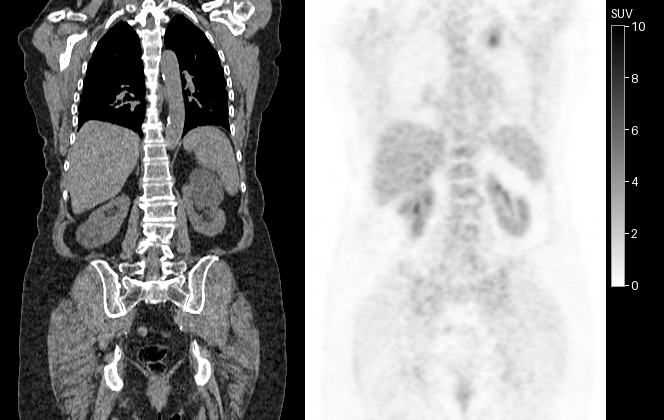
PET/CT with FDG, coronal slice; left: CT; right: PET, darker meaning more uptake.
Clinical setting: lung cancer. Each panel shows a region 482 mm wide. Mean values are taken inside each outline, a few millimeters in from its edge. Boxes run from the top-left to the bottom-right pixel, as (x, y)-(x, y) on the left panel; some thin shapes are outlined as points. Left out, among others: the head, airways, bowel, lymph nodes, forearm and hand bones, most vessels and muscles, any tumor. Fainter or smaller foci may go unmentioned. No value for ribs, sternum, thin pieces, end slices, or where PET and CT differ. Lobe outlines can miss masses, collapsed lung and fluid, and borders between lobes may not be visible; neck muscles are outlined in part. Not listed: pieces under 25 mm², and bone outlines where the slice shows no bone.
The plane lies in the back part of the trunk.
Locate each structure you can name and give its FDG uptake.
The right adrenal gland is at (135, 163)-(138, 175). The left kidney is at (181, 169)-(224, 235), SUVmean 2.1, similar to the liver. Right kidney, (85, 195)-(130, 243), SUVmean 2.2, similar to the liver. Liver, (68, 120)-(139, 213), SUVmean 2.4. The left lower lobe is at (182, 79)-(229, 136) and (180, 77)-(185, 87) and (180, 67)-(182, 70), SUVmean 0.8, well below the liver. The right lower lobe is at (78, 69)-(144, 138), SUVmean 0.8, well below the liver. Left upper lobe (164, 15)-(226, 87): SUVmean 0.7 outside the focus, well below the liver. The right upper lobe is at (82, 21)-(142, 93), SUVmean 0.5, well below the liver. Spleen (183, 127)-(238, 194): SUVmean 2.1, similar to the liver. The aorta is at (161, 49)-(184, 149), SUVmean 1.7, below the liver. Pulmonary artery at (188, 77)-(191, 85). The right deep back muscles are at (127, 0)-(139, 5). Left gluteus maximus (228, 300)-(256, 413): SUVmean 0.8. The right gluteus maximus is at (49, 302)-(92, 417), SUVmean 0.7. Left gluteus medius (206, 262)-(234, 335): SUVmean 0.9. The right gluteus medius is at (71, 264)-(103, 327), SUVmean 0.9. Left psoas (176, 199)-(189, 252): SUVmean 1.0. Right psoas (122, 201)-(138, 256): SUVmean 0.9. Left ilium (185, 255)-(218, 312): SUVmean 2.0. Left hip bone (192, 339)-(210, 385): SUVmean 1.6. Right ilium, (90, 259)-(123, 318), SUVmean 1.8. Right hip bone (104, 345)-(122, 391): SUVmean 1.6. Sacrum (118, 274)-(188, 314): SUVmean 1.9. Left clavicle (202, 0)-(228, 10): SUVmean 0.5. Right clavicle: (67, 11)-(84, 20). Left humerus, (233, 0)-(253, 21), SUVmean 0.6. Left scapula (210, 7)-(244, 35): SUVmean 0.9. The right scapula is at outline (70, 32) (75, 32) (76, 34) (86, 33) (74, 43) (68, 63) (61, 70) (59, 58) (61, 52) (65, 50) and (48, 9)-(64, 21), SUVmean 1.1. The vertebrae (parts of 18 levels) are at (142, 0)-(154, 8) and outline (164, 0) (170, 1) (168, 8) (162, 10) (161, 14) (154, 16) (148, 10) (146, 16) (138, 18) (137, 15) (141, 9) (153, 9) (154, 7) (158, 7) and (127, 4)-(135, 12) and (155, 15)-(160, 29) and (137, 17)-(144, 25) and (142, 30)-(160, 44) and (142, 43)-(160, 57) and (143, 58)-(158, 70) and (145, 71)-(157, 85) and (148, 86)-(155, 96) and (148, 97)-(155, 111) and (143, 112)-(160, 126) and (143, 127)-(163, 141) and (143, 144)-(166, 160) and (143, 161)-(170, 179) and (140, 182)-(174, 200) and (139, 202)-(177, 220) and (143, 223)-(174, 243) and (136, 240)-(153, 252) and (161, 246)-(172, 258) and (119, 262)-(144, 275) and (162, 262)-(185, 275), SUVmean 2.3. Right ribs at (105, 9)-(122, 27) and (129, 21)-(134, 25) and (137, 28)-(140, 36) and (90, 43)-(95, 51) and (82, 62)-(85, 74) and (78, 79)-(81, 89) and (74, 94)-(78, 102) and (71, 107)-(76, 113) and (72, 116)-(77, 126) and (70, 133)-(73, 143) and (63, 161)-(67, 170) and (63, 191)-(66, 198). The left ribs are at outline (173, 2) (189, 9) (193, 13) (193, 16) (196, 21) (192, 20) (189, 15) (186, 14) (180, 8) (176, 8) (175, 6) (173, 6) and (162, 15)-(167, 21) and (161, 28)-(164, 35) and (206, 32)-(212, 42) and (218, 51)-(224, 61) and (225, 66)-(228, 76) and (227, 79)-(231, 87) and (228, 90)-(233, 100) and (229, 107)-(233, 117) and (230, 124)-(234, 136) and (237, 150)-(240, 160) and (241, 182)-(244, 190).
On PET there is increased uptake at (189, 186)-(194, 190) and (198, 193)-(202, 201), in or next to the left kidney (brightest of these: peak SUV 4.8 in this picture). Increased uptake in or close to the right kidney lies at (107, 202)-(114, 215) and (120, 197)-(124, 203); brightest of these: peak SUV 5.9 in this picture.
A focus of increased uptake lies at the edge of the left upper lobe, at (183, 34)-(192, 46); peak SUV 5.1 in this picture.